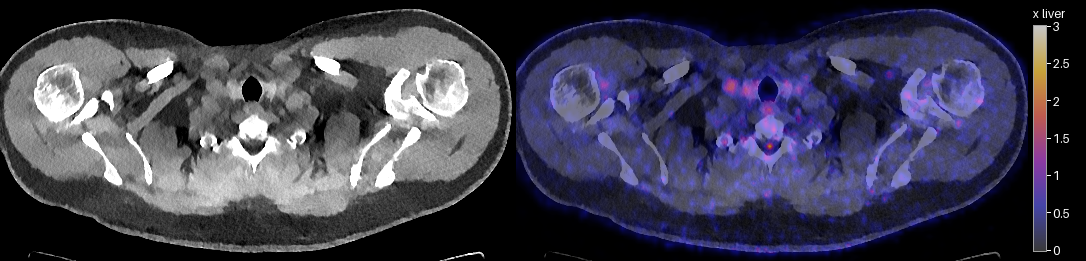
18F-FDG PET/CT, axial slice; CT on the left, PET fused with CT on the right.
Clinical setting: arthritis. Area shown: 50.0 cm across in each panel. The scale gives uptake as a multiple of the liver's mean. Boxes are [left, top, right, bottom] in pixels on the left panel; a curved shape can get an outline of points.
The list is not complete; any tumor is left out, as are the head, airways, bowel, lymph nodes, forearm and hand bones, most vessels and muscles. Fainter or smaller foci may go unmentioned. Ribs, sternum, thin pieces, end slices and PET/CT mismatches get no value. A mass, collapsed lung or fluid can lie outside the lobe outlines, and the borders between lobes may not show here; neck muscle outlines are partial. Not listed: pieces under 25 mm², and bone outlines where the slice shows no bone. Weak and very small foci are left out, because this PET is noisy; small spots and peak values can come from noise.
The slice passes through the thoracic inlet.
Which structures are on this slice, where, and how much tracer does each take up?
[{"structure": "left lobe of the thyroid", "location": "[264, 82, 275, 100]"}, {"structure": "right lobe of the thyroid", "location": "[227, 81, 241, 101]"}, {"structure": "left paraspinal muscles", "location": "[260, 154, 294, 193]", "uptake": "about 0.4 x liver"}, {"structure": "right paraspinal muscles", "location": "[212, 157, 248, 193]", "uptake": "about 0.3 x liver"}, {"structure": "left clavicle", "location": "[312, 55, 338, 73]", "uptake": "about 0.3 x liver"}, {"structure": "right clavicle", "location": "[149, 59, 175, 81]", "uptake": "about 0.2 x liver"}, {"structure": "left humerus", "location": "[416, 59, 467, 115]", "uptake": "about 0.4 x liver"}, {"structure": "right humerus", "location": "[34, 64, 83, 121]", "uptake": "about 0.2 x liver"}, {"structure": "left scapula", "location": "outline 402,68 409,71 409,75 401,84 401,98 417,96 438,118 419,124 420,136 393,160 390,168 392,183 375,189 370,179 364,179 358,187 353,187 353,170 382,131 393,123 387,93 394,76", "uptake": "about 0.4 x liver"}, {"structure": "right scapula", "location": "outline 101,84 114,93 114,110 101,109 76,126 64,126 77,115 83,104 100,95 and outline 86,131 94,133 112,164 125,179 125,186 116,186 107,179 106,160 97,150 84,143 83,134 and outline 123,133 131,139 140,151 151,171 151,184 149,186 146,186 143,181 140,156 127,143", "uptake": "about 0.3 x liver"}, {"structure": "vertebrae (parts of two levels)", "location": "[239, 116, 266, 129] and outline 239,130 249,134 240,142 240,147 250,157 257,156 264,149 265,142 256,136 264,130 275,139 284,137 291,141 294,149 270,152 258,164 253,176 252,168 243,159 219,152 219,147", "uptake": "about 0.6 x liver"}, {"structure": "right rib", "location": "[200, 134, 216, 147]"}, {"structure": "left rib", "location": "[292, 131, 306, 142]"}]